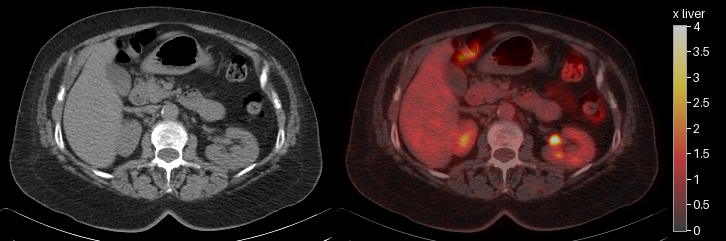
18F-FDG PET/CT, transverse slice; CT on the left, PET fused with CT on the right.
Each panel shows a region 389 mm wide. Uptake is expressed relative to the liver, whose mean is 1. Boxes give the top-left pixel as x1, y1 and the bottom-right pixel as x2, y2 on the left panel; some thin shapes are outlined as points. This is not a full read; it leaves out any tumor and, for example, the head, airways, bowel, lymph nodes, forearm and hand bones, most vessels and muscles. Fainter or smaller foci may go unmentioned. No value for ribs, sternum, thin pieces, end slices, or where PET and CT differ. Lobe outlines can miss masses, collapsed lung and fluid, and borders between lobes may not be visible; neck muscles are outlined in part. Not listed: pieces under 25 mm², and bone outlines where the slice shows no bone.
Abdominal level.
| Structure | Location | Uptake |
|---|---|---|
| gallbladder | x1=105 y1=64 x2=129 y2=93 | mean uptake 0.5 times the liver's |
| left kidney | x1=206 y1=128 x2=259 y2=168 | mean uptake 1.2 times the liver's |
| right kidney | x1=116 y1=120 x2=141 y2=156 | mean uptake 1.7 times the liver's |
| liver | x1=63 y1=39 x2=122 y2=166 and x1=162 y1=33 x2=177 y2=37 | here 1.0 times the whole liver's mean |
| pancreas | x1=137 y1=79 x2=170 y2=102 | mean uptake 0.7 times the liver's |
| stomach | x1=143 y1=34 x2=210 y2=73 | mean uptake 0.4 times the liver's |
| aorta | x1=161 y1=102 x2=178 y2=119 | mean uptake 0.8 times the liver's |
| inferior vena cava | x1=143 y1=105 x2=158 y2=112 | - |
| left deep back muscles | x1=174 y1=169 x2=222 y2=199 | mean uptake 0.3 times the liver's |
| right deep back muscles | x1=117 y1=171 x2=164 y2=198 | mean uptake 0.3 times the liver's |
| left psoas | x1=187 y1=136 x2=194 y2=157 | - |
| right psoas | x1=142 y1=135 x2=150 y2=156 | - |
| vertebra | x1=150 y1=125 x2=192 y2=180 | - |
| right ribs | x1=58 y1=94 x2=61 y2=100 and x1=55 y1=124 x2=62 y2=148 and x1=98 y1=171 x2=111 y2=177 | - |
| left ribs | x1=276 y1=130 x2=284 y2=148 and x1=239 y1=166 x2=250 y2=175 | - |
On PET there is increased uptake at x1=213 y1=134 x2=224 y2=144, in or next to the left kidney (peak over 4 x liver, where the scale ends). On PET there is increased uptake at x1=124 y1=135 x2=131 y2=145, in or next to the right kidney (peak uptake 2.5 times the liver's mean).
Further areas of uptake in the abdomen or pelvis: x1=123 y1=55 x2=129 y2=60; peak uptake 2.5 times the liver's mean.